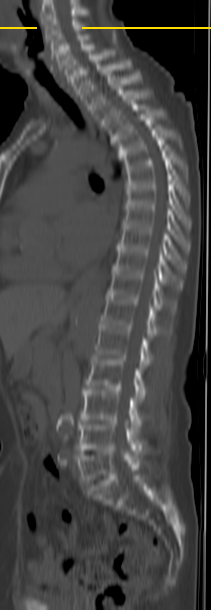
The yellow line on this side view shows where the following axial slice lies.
The line runs through the body of C3.
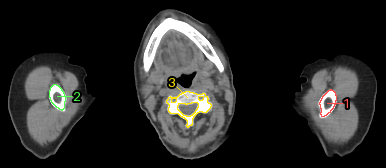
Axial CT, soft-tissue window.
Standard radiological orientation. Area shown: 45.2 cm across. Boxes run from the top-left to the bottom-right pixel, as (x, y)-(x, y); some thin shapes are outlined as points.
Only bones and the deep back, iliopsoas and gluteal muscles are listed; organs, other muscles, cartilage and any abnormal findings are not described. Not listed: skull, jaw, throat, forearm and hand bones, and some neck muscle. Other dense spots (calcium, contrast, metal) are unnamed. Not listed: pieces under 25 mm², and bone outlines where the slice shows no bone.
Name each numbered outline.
1: left humerus
2: right humerus
3: C3 vertebra